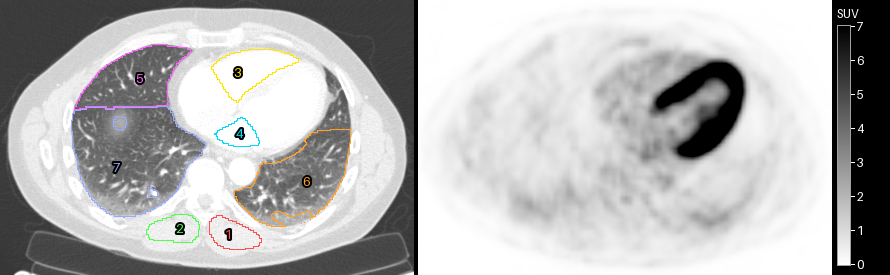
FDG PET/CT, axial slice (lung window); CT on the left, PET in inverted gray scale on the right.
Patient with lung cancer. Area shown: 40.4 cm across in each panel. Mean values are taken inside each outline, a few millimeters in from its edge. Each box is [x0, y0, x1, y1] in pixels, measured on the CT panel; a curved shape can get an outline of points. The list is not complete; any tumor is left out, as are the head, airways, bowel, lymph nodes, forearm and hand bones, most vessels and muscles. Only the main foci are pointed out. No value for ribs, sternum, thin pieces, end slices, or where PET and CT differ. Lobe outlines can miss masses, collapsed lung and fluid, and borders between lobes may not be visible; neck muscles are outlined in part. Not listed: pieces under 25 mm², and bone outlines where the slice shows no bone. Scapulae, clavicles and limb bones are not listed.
Thoracic level.
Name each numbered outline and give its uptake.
1: left paraspinal muscles, mean SUV 0.8
2: right paraspinal muscles, mean SUV 0.9
3: right ventricle, mean SUV 2.2
4: left atrium, mean SUV 2.4
5: middle lobe of the right lung, mean SUV 0.6
6: lower lobe of the left lung, mean SUV 1.0
7: lower lobe of the right lung, mean SUV 1.0
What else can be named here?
Upper lobe of the left lung: [313, 67, 350, 131]; mean SUV 0.4
Heart muscle: outline 299,61 321,70 325,81 324,109 316,125 295,145 281,151 266,151 260,144 292,135 310,117 317,100 316,78 309,69 300,69 270,96 246,106 241,114 239,101 269,75; above the display maximum of SUV 7
Right atrium: [179, 66, 235, 132]; mean SUV 1.9
Left ventricle: [242, 70, 316, 143]; mean SUV 4.3
Aorta: [228, 157, 255, 185]; mean SUV 1.8
Sternum: [198, 33, 232, 46]
Vertebrae (parts of two levels): [186, 160, 224, 209] and [194, 212, 210, 225]
Right ribs: [105, 41, 133, 62] and [63, 101, 73, 128] and [63, 146, 73, 165] and [69, 177, 81, 197] and outline 183,187 186,188 186,195 171,211 151,216 151,212 164,205 and [89, 206, 124, 228]
Left ribs: [336, 69, 353, 103] and [351, 130, 359, 151] and [343, 166, 358, 191] and outline 225,191 259,226 249,225 235,215 223,200 and [285, 204, 335, 237]